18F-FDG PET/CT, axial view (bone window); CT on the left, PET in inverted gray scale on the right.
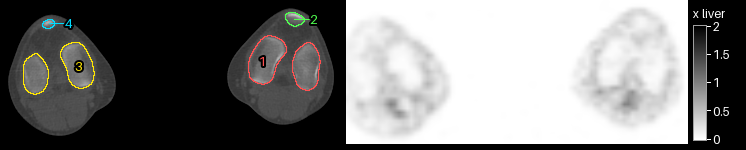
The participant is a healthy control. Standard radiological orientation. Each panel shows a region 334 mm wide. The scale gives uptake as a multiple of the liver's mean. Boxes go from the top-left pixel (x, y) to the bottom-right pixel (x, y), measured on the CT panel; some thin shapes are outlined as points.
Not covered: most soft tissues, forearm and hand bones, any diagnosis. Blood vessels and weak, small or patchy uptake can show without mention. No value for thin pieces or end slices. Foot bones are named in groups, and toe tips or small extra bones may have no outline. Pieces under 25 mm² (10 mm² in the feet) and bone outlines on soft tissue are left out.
Level of the knees.
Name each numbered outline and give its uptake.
1: left femur, mean uptake 0.1 times the liver's
2: left patella
3: right femur, mean uptake 0.3 times the liver's
4: right patella